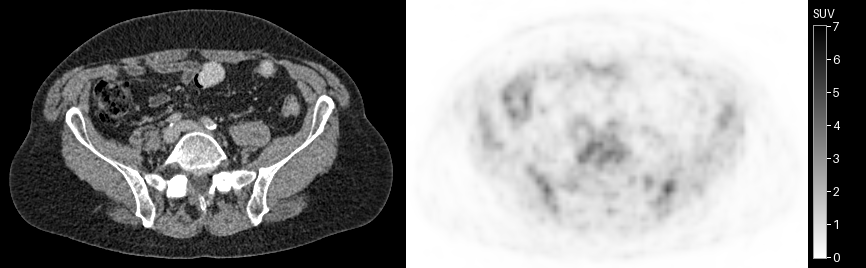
[18F]FDG PET/CT, axial slice; CT on the left, PET in inverted gray scale on the right.
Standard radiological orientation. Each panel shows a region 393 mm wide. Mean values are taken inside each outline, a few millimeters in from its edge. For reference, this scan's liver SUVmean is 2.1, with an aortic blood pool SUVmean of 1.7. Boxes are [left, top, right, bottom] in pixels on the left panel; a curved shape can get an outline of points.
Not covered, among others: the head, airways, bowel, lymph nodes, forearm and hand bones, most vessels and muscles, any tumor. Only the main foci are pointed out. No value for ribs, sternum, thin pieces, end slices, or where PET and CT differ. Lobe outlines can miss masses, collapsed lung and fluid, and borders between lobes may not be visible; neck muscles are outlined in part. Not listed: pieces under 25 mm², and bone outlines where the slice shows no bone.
Pelvic level.
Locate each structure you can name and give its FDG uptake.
[{"structure": "left common iliac artery", "location": "[201, 117, 216, 130]"}, {"structure": "right iliac artery", "location": "[167, 112, 180, 125]"}, {"structure": "left common iliac vein", "location": "[178, 120, 211, 134]"}, {"structure": "right common iliac vein", "location": "[163, 126, 179, 143]"}, {"structure": "left deep back muscles", "location": "[211, 198, 245, 233]", "uptake": "SUVmean 0.8"}, {"structure": "right deep back muscles", "location": "[158, 200, 197, 236]", "uptake": "SUVmean 0.9"}, {"structure": "left gluteus maximus", "location": "[271, 197, 307, 219]", "uptake": "SUVmean 0.5"}, {"structure": "right gluteus maximus", "location": "[104, 206, 134, 224]", "uptake": "SUVmean 0.5"}, {"structure": "left gluteus medius", "location": "[271, 117, 337, 200]", "uptake": "SUVmean 1.2"}, {"structure": "right gluteus medius", "location": "outline 64,131 90,155 120,175 133,194 133,204 121,204 78,176 64,162 61,153 61,134", "uptake": "SUVmean 0.9"}, {"structure": "left iliacus", "location": "outline 311,108 311,127 307,137 271,162 258,163 258,157 278,138 300,127", "uptake": "SUVmean 0.9"}, {"structure": "left psoas", "location": "[231, 121, 268, 150]", "uptake": "SUVmean 1.0"}, {"structure": "right iliopsoas", "location": "[87, 123, 159, 165]", "uptake": "SUVmean 0.9"}, {"structure": "left ilium", "location": "outline 321,95 327,95 333,101 322,131 274,172 265,192 268,210 254,225 246,208 260,169 287,157 309,136 315,104", "uptake": "SUVmean 2.2"}, {"structure": "right ilium", "location": "outline 74,106 82,114 89,140 107,157 134,169 142,178 154,206 151,227 144,227 138,216 137,200 124,175 75,136 66,120 67,111", "uptake": "SUVmean 2.2"}, {"structure": "sacrum", "location": "[209, 171, 256, 194] and [144, 174, 185, 191]", "uptake": "SUVmean 1.8"}, {"structure": "vertebra", "location": "[166, 132, 225, 168] and [172, 191, 183, 196] and [200, 197, 205, 208]", "uptake": "SUVmean 2.9"}]